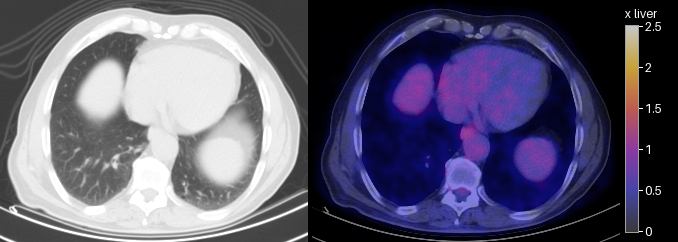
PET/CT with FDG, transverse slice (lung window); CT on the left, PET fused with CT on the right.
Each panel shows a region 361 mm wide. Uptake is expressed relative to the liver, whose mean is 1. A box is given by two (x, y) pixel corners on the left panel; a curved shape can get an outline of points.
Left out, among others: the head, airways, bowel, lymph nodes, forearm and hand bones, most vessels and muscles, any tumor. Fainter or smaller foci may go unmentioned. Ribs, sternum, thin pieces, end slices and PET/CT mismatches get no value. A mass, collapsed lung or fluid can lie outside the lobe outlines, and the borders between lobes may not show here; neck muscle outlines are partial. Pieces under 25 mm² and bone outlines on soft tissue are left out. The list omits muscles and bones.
Level of the lung bases and upper abdomen.
Structures:
- Liver: (83, 66)-(117, 111)
- Left lower lobe: (170, 103)-(263, 211); mean uptake 0.3 times the liver's
- Right lower lobe: (50, 101)-(149, 204); mean uptake 0.3 times the liver's
- Right middle lobe: outline (113, 32) (136, 33) (146, 39) (131, 60) (126, 80) (123, 82) (122, 72) (116, 63) (101, 63) (87, 77) (78, 92) (77, 100) (51, 114) (56, 86) (70, 60) (88, 45); mean uptake 0.2 times the liver's
- Left upper lobe: (233, 64)-(262, 107)
- Spleen: (205, 137)-(241, 177); mean uptake 0.8 times the liver's
- Myocardium: outline (217, 58) (228, 61) (234, 68) (236, 82) (233, 95) (216, 121) (201, 129) (189, 129) (181, 120) (198, 121) (215, 109) (229, 86) (230, 69) (221, 63) (209, 68) (177, 99) (173, 109) (169, 102) (170, 93) (197, 68); mean uptake 0.5 times the liver's
- Right atrium: (126, 65)-(167, 118); mean uptake 0.8 times the liver's
- Left ventricle: (174, 64)-(230, 121); mean uptake 0.6 times the liver's
- Right ventricle: (145, 46)-(217, 94); mean uptake 0.7 times the liver's
- Aorta: (151, 133)-(177, 159); mean uptake 0.8 times the liver's
- Inferior vena cava: (132, 112)-(154, 122)